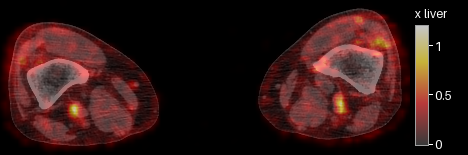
FDG PET/CT, transverse slice; fused image.
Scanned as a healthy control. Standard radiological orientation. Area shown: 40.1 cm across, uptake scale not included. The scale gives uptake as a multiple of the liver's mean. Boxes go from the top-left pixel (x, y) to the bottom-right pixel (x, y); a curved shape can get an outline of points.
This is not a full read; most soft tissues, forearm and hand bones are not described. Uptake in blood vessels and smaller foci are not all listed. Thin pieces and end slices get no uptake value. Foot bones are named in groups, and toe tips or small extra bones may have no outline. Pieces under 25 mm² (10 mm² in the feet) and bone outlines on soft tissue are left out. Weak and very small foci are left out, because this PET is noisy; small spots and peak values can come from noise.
The slice passes through the thighs.
Structures:
- Left femur: (313, 44) to (383, 94); mean uptake 0.1 times the liver's
- Right femur: (27, 58) to (88, 108); mean uptake 0.1 times the liver's